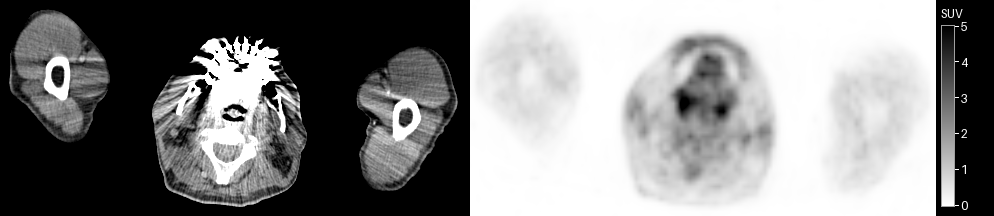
PET/CT with FDG, axial view; CT on the left, PET in inverted gray scale on the right.
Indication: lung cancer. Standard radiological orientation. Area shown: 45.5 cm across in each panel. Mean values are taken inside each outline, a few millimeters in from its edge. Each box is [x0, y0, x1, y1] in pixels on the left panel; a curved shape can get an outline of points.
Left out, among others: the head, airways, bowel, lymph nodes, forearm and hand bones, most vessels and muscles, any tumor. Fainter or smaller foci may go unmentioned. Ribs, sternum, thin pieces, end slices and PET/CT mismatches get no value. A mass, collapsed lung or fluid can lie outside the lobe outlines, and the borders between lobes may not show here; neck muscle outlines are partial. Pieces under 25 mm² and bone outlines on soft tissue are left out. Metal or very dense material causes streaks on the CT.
Level of the upper cervical spine.
Left humerus [392, 98, 419, 141]: mean SUV 0.4. The right humerus is at [45, 55, 69, 100], mean SUV 0.4. Cervical vertebra [203, 127, 256, 183]: mean SUV 2.3.
Focal uptake at the level of the upper neck, near the midline, in front of the spine, at [205, 88, 260, 119]: peak above the display maximum of SUV 5. There is a focus of increased uptake at the level of the upper neck, over 4 cm in front of the spine (SUV up to 4.2 here), at [226, 55, 250, 79].